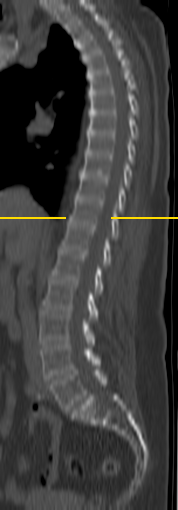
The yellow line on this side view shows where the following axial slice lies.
The line runs through the body of T11.
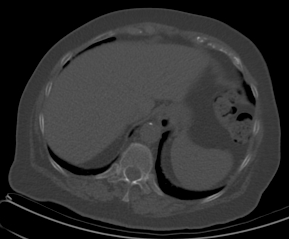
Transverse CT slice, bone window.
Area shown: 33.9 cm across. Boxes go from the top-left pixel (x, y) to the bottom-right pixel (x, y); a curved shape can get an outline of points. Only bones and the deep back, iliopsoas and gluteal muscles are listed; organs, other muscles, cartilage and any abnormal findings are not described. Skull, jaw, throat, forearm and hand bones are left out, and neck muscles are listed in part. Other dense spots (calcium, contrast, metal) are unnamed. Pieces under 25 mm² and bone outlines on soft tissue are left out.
Labeled structures:
Part of T10: (123, 192) to (128, 201)
T11 vertebra: (108, 144) to (151, 193)
Left 6th rib: (234, 58) to (241, 70)
Left 7th rib: (251, 84) to (257, 98)
Left 8th rib: (253, 121) to (259, 134)
Left 9th rib: (239, 154) to (250, 170)
Left 10th rib: (202, 191) to (223, 202)
Left 11th rib: (149, 176) to (163, 195)
Right 6th rib: (92, 32) to (111, 42)
Right 7th rib: (61, 53) to (71, 65)
Right 8th rib: (45, 82) to (51, 95)
Right 9th rib: (40, 114) to (43, 132)
Right 10th rib: (49, 158) to (66, 175)
Right 11th rib: (95, 164) to (117, 177)
Left deep back muscles: (131, 191) to (175, 215)
Right deep back muscles: (74, 182) to (122, 199)